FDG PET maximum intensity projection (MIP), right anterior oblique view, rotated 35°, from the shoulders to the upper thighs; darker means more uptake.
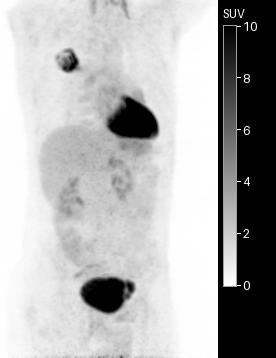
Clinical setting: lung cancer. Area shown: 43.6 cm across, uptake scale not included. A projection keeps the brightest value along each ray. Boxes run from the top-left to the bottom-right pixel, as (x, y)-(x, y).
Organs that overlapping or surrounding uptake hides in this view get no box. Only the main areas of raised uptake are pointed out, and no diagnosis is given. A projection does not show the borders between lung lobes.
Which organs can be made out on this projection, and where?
The heart is at (91, 83)-(160, 139), peak above the display maximum of SUV 10. Liver (37, 124)-(157, 210): around SUV 2.5 as projected. Left kidney (100, 149)-(138, 211): SUV up to 5.2 here. The right kidney is at (52, 171)-(87, 225), SUV up to 4.9 here. Bladder (77, 275)-(136, 316): peak above the display maximum of SUV 10.
Focal uptake over the upper lobe of the right lung, at (57, 48)-(81, 72): peak above the display maximum of SUV 10. There is a focus of increased uptake in the lower neck, left of the midline (SUV up to 4.5 here), at (119, 0)-(130, 18). There is a focus of increased uptake in the lower neck, near the midline (SUV up to 3.9 here), at (108, 0)-(117, 6). A focus of increased uptake lies in the lower neck, right of the midline, at (90, 0)-(97, 13); SUV up to 3.8 here.